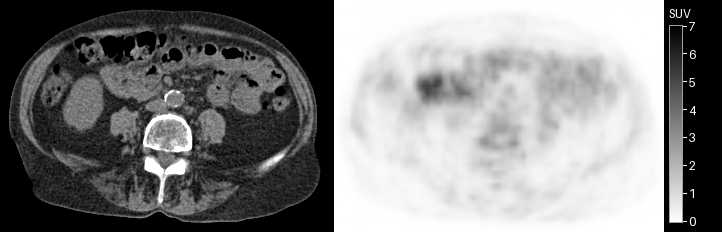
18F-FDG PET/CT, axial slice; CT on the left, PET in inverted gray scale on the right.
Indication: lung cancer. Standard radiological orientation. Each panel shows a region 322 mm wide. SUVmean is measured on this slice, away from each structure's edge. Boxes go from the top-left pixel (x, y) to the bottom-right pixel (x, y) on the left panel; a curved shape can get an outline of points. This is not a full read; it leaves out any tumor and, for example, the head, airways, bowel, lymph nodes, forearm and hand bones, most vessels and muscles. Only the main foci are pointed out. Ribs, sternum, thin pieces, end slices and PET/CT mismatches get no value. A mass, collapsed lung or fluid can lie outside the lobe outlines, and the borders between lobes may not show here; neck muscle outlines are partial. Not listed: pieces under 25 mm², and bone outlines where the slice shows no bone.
Level of the iliac crests.
On this slice:
Right kidney: (63, 83) to (102, 128); SUVmean about 2.2
Aorta: (169, 94) to (178, 102)
Left common iliac artery: (177, 97) to (184, 105)
Inferior vena cava: (146, 100) to (165, 111)
Left deep back muscles: (169, 178) to (230, 213); SUVmean about 0.8
Right deep back muscles: (91, 169) to (156, 210); SUVmean about 0.6
Left psoas: (200, 111) to (224, 143); SUVmean about 1.7
Right psoas: (111, 109) to (136, 140); SUVmean about 1.2
Left ilium: (258, 146) to (288, 170)
Vertebra: (143, 116) to (191, 152) and outline (147, 159) (163, 169) (183, 163) (183, 173) (174, 173) (163, 180) (160, 202) (157, 199) (160, 179) (151, 171) (144, 170); SUVmean about 2.1
Increased uptake in or close to the right kidney lies at (85, 77) to (107, 97); peak SUV 5.2 in this picture.